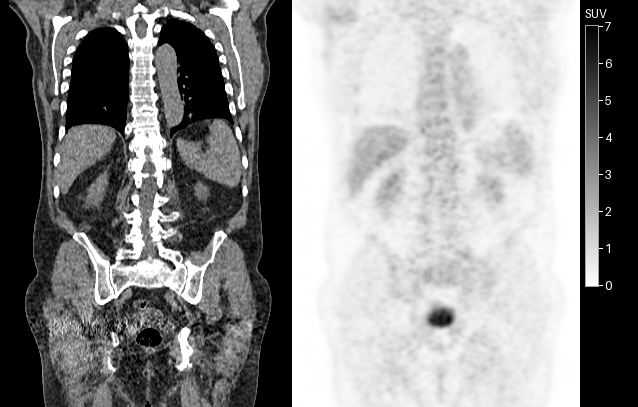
[18F]FDG PET/CT, coronal reformat; left: CT; right: PET, darker meaning more uptake.
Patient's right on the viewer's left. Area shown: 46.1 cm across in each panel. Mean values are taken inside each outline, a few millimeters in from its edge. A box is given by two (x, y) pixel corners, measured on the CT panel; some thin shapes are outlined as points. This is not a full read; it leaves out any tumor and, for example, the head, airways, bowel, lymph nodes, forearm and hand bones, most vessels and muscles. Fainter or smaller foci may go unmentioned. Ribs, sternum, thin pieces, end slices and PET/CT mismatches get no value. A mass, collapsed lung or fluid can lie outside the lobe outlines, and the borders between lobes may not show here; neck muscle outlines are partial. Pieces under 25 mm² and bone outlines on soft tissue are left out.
The plane lies in the back part of the trunk.
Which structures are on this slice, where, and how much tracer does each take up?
Left kidney: (194, 182)-(207, 198). Right kidney, (87, 173)-(107, 203), SUVmean about 2.2, similar to the liver. Liver, (57, 126)-(114, 192), SUVmean about 2.0. Left lower lobe, (173, 47)-(228, 119) and (159, 39)-(165, 44) and (171, 128)-(176, 134) and (229, 116)-(230, 121), SUVmean about 0.4, well below the liver. The right lower lobe is at (65, 66)-(128, 130), SUVmean about 0.5, well below the liver. Left upper lobe, (159, 21)-(217, 63), SUVmean about 0.4, well below the liver. Right upper lobe (70, 28)-(128, 93): SUVmean about 0.5, well below the liver. Spleen, (176, 120)-(240, 187), SUVmean about 1.4, below the liver. Aorta, (155, 45)-(183, 127), SUVmean about 1.6, below the liver. The left deep back muscles are at (145, 0)-(164, 10), SUVmean about 1.0. The right deep back muscles are at (113, 0)-(134, 16), SUVmean about 1.2. Left gluteus maximus, (212, 302)-(252, 406), SUVmean about 0.6. Right gluteus maximus, (45, 296)-(90, 406), SUVmean about 0.6. Left gluteus medius (206, 238)-(246, 316): SUVmean about 0.6. Right gluteus medius, (53, 238)-(92, 316), SUVmean about 0.6. Left iliacus: (190, 251)-(203, 260). Right psoas at (123, 188)-(127, 194). Left ilium outline (216, 231) (222, 231) (225, 235) (211, 262) (207, 263) (203, 270) (201, 293) (198, 301) (190, 303) (181, 295) (188, 277) (187, 261) (198, 266) (206, 260) (211, 252) (211, 244): SUVmean about 1.2. The left hip bone is at (176, 328)-(191, 370), SUVmean about 0.9. Right ilium, outline (74, 233) (84, 233) (99, 256) (108, 261) (109, 286) (114, 297) (105, 303) (96, 301) (95, 266) (86, 249) (73, 237), SUVmean about 1.2. Right ischium: (112, 334)-(117, 344) and (108, 360)-(112, 370). Sacrum, (110, 261)-(186, 295), SUVmean about 1.5. Left scapula, outline (223, 0) (237, 0) (238, 2) (237, 7) (230, 15) (230, 27) (233, 46) (239, 58) (244, 103) (242, 108) (240, 108) (237, 100) (241, 87) (239, 68) (232, 48) (228, 26) (222, 18) (209, 12) (209, 9) (215, 6) (222, 6), SUVmean about 0.7. Right scapula outline (53, 15) (59, 15) (60, 17) (70, 17) (68, 22) (60, 26) (53, 41) (53, 63) (56, 75) (57, 93) (55, 93) (55, 77) (52, 65) (52, 41) (54, 37) (54, 26) (52, 23): SUVmean about 1.3. The vertebrae (parts of 17 levels) are at (134, 4)-(145, 12) and (142, 8)-(166, 22) and (113, 13)-(118, 18) and (126, 15)-(138, 23) and (129, 23)-(153, 42) and (132, 43)-(152, 57) and (132, 56)-(153, 70) and (131, 71)-(154, 83) and (131, 84)-(156, 97) and (131, 98)-(156, 112) and (131, 113)-(158, 127) and (133, 128)-(160, 140) and (133, 139)-(161, 157) and (133, 158)-(142, 170) and (153, 158)-(164, 170) and (134, 174)-(141, 187) and (157, 174)-(163, 187) and (153, 193)-(168, 207) and (131, 195)-(138, 203) and (149, 208)-(178, 226) and (124, 210)-(141, 224) and (151, 223)-(177, 239) and (124, 227)-(142, 243) and (117, 242)-(142, 258) and (157, 242)-(181, 260) and (142, 257)-(161, 263), SUVmean about 1.7. Right ribs: (113, 26)-(124, 33) and (76, 30)-(86, 38) and (128, 39)-(131, 48) and (68, 47)-(74, 53) and (63, 58)-(70, 65) and (63, 69)-(69, 78) and (62, 83)-(67, 93) and (61, 101)-(66, 115) and (125, 124)-(130, 132) and (59, 126)-(64, 140) and (129, 144)-(131, 149) and (54, 154)-(59, 164) and (128, 159)-(130, 168) and (54, 186)-(58, 196). Left ribs at (171, 11)-(192, 20) and (154, 24)-(159, 31) and (204, 30)-(213, 38) and (154, 39)-(156, 44) and (215, 43)-(222, 52) and (218, 56)-(224, 63) and (221, 69)-(227, 78) and (225, 84)-(231, 95) and (229, 103)-(234, 113) and (236, 128)-(240, 140) and (242, 156)-(246, 168) and (167, 159)-(170, 168) and (242, 186)-(246, 194).
Further areas of uptake in the abdomen or pelvis: (136, 309)-(159, 325); peak over SUV 7, where the scale ends.